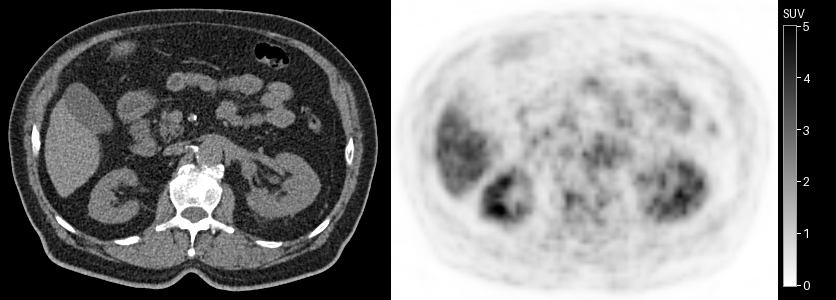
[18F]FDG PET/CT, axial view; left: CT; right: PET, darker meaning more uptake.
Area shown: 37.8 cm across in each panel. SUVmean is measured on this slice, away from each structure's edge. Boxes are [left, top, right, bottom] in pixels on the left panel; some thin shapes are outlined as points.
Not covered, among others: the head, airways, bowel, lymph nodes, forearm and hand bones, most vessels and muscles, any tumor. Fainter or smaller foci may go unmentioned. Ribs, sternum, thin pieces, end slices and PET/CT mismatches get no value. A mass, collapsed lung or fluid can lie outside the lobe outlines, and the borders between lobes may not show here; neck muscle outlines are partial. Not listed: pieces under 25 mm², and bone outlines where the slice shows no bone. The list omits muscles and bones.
Abdomen.
| Structure | Location | Uptake |
|---|---|---|
| gallbladder | [63, 83, 112, 132] | SUVmean 1.1 |
| left kidney | [246, 152, 320, 217] | SUVmean 3.0 |
| right kidney | [87, 167, 139, 223] | SUVmean 3.6 |
| liver | [44, 98, 100, 197] and [113, 41, 134, 54] | SUVmean 3.0 |
| pancreas | [158, 110, 183, 140] | SUVmean 1.5 |
| stomach | [130, 92, 154, 109] | - |
| aorta | [195, 140, 222, 163] | SUVmean 2.9 |
| inferior vena cava | [164, 143, 182, 154] | - |
On PET there is increased uptake at [102, 206, 112, 213], in or next to the right kidney (peak above SUV 5, the top of the scale).